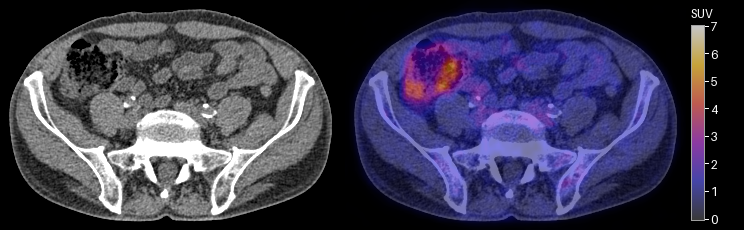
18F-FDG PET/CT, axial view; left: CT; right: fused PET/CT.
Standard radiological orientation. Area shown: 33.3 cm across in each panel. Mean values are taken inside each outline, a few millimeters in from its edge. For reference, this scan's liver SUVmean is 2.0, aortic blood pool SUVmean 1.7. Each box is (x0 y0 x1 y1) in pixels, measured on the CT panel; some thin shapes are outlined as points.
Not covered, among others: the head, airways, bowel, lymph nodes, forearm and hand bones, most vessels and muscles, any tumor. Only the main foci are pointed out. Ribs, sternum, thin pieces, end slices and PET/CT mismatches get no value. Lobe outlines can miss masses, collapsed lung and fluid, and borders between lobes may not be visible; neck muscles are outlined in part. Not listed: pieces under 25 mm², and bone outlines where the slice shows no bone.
Pelvis.
[{"structure": "left iliac artery", "location": "(201 104 215 118)"}, {"structure": "right iliac artery", "location": "(124 94 135 107)"}, {"structure": "left iliac vein", "location": "(174 102 207 127)", "uptake": "SUVmean about 1.9, similar to the liver"}, {"structure": "right iliac vein", "location": "(122 110 138 127)"}, {"structure": "left deep back muscles", "location": "(173 184 206 213)", "uptake": "SUVmean about 0.8"}, {"structure": "right deep back muscles", "location": "(125 181 160 212)", "uptake": "SUVmean about 0.8"}, {"structure": "left gluteus maximus", "location": "(238 182 272 201)", "uptake": "SUVmean about 0.6"}, {"structure": "right gluteus maximus", "location": "(65 182 93 201)"}, {"structure": "left gluteus medius", "location": "outline 311,102 315,102 320,110 320,127 309,149 289,166 271,172 255,183 241,186 239,182 245,171 262,154 301,126", "uptake": "SUVmean about 0.9"}, {"structure": "right gluteus medius", "location": "outline 22,110 95,174 97,186 85,186 31,152 17,123 17,114", "uptake": "SUVmean about 0.8"}, {"structure": "left iliacus", "location": "outline 288,84 292,84 292,103 286,121 249,146 239,144 236,139 261,114 275,110", "uptake": "SUVmean about 0.8"}, {"structure": "left psoas", "location": "(216 96 249 130)", "uptake": "SUVmean about 0.9"}, {"structure": "right psoas", "location": "(90 93 123 132)", "uptake": "SUVmean about 1.0"}, {"structure": "right iliacus", "location": "outline 48,96 103,141 88,146 57,126 48,109", "uptake": "SUVmean about 1.0"}, {"structure": "left ilium", "location": "outline 298,70 312,77 314,83 306,91 297,123 271,141 244,167 233,184 233,198 226,209 211,212 211,187 233,156 233,148 254,150 274,136 287,121", "uptake": "SUVmean about 1.4"}, {"structure": "right ilium", "location": "outline 34,71 41,71 44,99 56,127 79,147 103,147 101,152 121,184 120,213 108,209 99,200 102,187 93,168 64,139 48,129 34,112 30,91 24,83", "uptake": "SUVmean about 1.4"}, {"structure": "sacrum", "location": "(108 136 230 183) and (161 190 167 196)", "uptake": "SUVmean about 1.2"}, {"structure": "vertebra", "location": "(142 110 193 126)"}]
Further areas of uptake in the abdomen or pelvis: (93 61 111 89); peak SUV 5.1 in this picture.